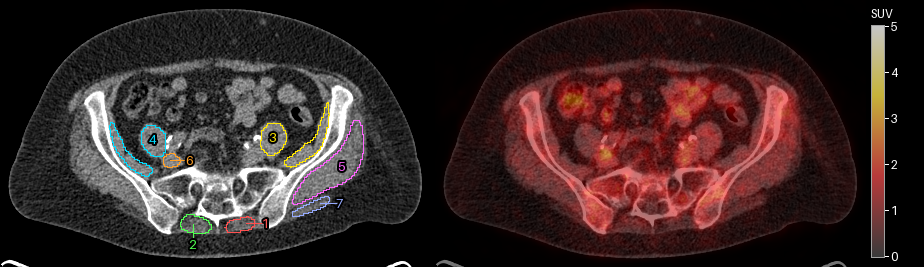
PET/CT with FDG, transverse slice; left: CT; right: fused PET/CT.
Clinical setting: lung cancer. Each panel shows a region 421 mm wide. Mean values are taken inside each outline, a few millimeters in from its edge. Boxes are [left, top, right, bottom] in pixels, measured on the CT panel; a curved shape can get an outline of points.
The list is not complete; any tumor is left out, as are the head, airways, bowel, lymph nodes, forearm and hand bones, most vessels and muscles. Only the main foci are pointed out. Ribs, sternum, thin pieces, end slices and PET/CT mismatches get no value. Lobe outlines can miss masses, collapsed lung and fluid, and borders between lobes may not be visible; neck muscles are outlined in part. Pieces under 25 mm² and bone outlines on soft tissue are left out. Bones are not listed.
Pelvis.
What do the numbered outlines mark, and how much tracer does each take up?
1: left deep back muscles, SUVmean about 0.6
2: right deep back muscles, SUVmean about 0.8
3: left psoas and iliacus, SUVmean about 1.2
4: right psoas and iliacus, SUVmean about 0.9
5: left gluteus medius, SUVmean about 1.1
6: right iliac vein
7: left gluteus maximus
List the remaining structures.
Left iliac artery: [253, 136, 260, 142]
Right iliac artery: [166, 133, 185, 150]
Left iliac vein: [244, 147, 265, 162]; SUVmean about 1.9
Right gluteus maximus: [116, 207, 143, 221]
Right gluteus medius: outline 76,137 85,140 119,177 134,188 145,209 138,210 76,176 70,166 70,143; SUVmean about 0.8